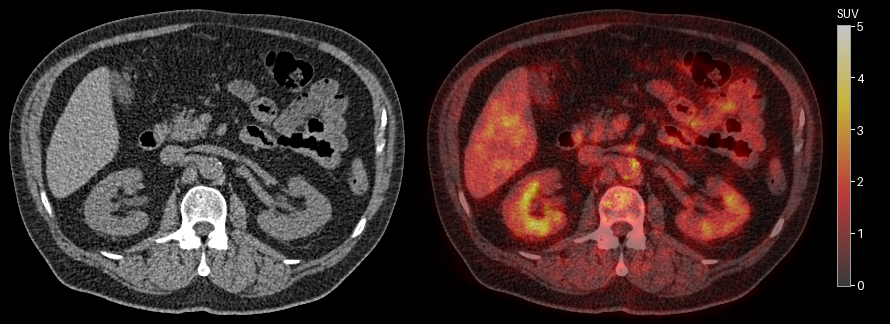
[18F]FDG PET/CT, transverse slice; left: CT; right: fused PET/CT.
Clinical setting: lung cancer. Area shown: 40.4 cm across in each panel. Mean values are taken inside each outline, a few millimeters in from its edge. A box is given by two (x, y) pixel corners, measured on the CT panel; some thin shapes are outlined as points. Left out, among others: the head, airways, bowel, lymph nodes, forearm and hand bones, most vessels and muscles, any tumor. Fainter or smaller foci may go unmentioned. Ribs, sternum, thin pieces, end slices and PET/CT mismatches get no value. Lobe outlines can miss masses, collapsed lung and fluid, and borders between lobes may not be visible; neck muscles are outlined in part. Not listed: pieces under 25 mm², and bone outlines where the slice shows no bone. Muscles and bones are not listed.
Abdominal level.
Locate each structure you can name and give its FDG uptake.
[{"structure": "gallbladder", "location": "(111, 74)-(133, 104)"}, {"structure": "left kidney", "location": "(257, 177)-(331, 239)", "uptake": "SUVmean 1.9"}, {"structure": "right kidney", "location": "(84, 168)-(148, 234)", "uptake": "SUVmean 2.3"}, {"structure": "liver", "location": "(46, 66)-(119, 197)", "uptake": "SUVmean 1.8"}, {"structure": "pancreas", "location": "(171, 109)-(205, 141)", "uptake": "SUVmean 1.2"}, {"structure": "aorta", "location": "(198, 157)-(222, 177)", "uptake": "SUVmean 2.0"}, {"structure": "inferior vena cava", "location": "(160, 145)-(185, 164)", "uptake": "SUVmean 1.4"}]